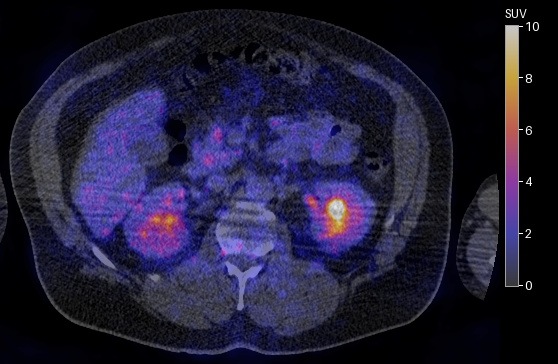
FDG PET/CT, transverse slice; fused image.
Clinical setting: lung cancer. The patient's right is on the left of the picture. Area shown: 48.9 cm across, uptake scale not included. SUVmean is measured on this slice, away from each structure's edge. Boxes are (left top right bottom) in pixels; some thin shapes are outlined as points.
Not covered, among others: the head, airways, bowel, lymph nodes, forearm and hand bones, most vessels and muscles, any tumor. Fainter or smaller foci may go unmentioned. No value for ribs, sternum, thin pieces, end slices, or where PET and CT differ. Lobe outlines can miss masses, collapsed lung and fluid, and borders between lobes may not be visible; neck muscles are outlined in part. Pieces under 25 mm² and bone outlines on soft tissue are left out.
The slice passes through the abdomen.
Gallbladder, (125 123 168 164), SUVmean about 1.3. Left kidney, (311 180 376 246), SUVmean about 3.8. Right kidney, (125 182 187 256), SUVmean about 3.3. The liver is at (71 88 164 236), SUVmean about 1.9. Pancreas (194 128 238 170): SUVmean about 2.5. The aorta is at (246 176 275 203), SUVmean about 1.5. The inferior vena cava is at (208 174 228 190), SUVmean about 1.7. Left deep back muscles (248 274 335 329): SUVmean about 0.7. Right deep back muscles, (149 277 235 324), SUVmean about 0.4. Left psoas, (274 227 290 261), SUVmean about 1.6. The right psoas is at (200 230 216 258), SUVmean about 0.8. Vertebrae (parts of two levels): (236 202 275 218) and (217 228 271 255) and outline 226,264 235,267 242,273 249,268 259,268 256,275 248,276 245,279 241,309 237,307 239,304 239,277 235,273 229,273. The right ribs are at (92 245 113 267) and (148 274 158 279).
Increased uptake in or close to the left kidney lies at (306 196 317 210) and (319 195 360 238); highest among them: peak over SUV 10, where the scale ends. On PET there is increased uptake at (138 211 181 239) and (164 198 170 205), in or next to the right kidney (brightest of these: peak SUV 8.0 in this picture).